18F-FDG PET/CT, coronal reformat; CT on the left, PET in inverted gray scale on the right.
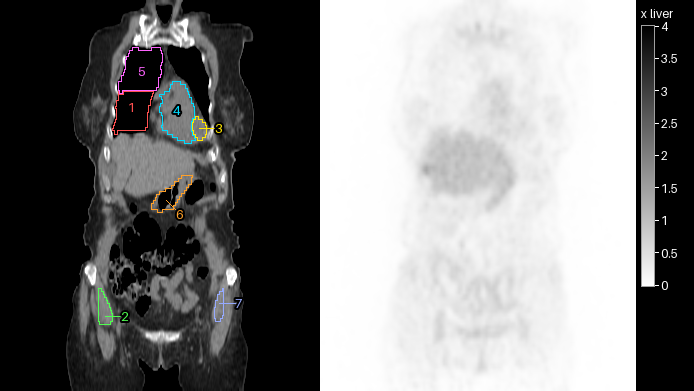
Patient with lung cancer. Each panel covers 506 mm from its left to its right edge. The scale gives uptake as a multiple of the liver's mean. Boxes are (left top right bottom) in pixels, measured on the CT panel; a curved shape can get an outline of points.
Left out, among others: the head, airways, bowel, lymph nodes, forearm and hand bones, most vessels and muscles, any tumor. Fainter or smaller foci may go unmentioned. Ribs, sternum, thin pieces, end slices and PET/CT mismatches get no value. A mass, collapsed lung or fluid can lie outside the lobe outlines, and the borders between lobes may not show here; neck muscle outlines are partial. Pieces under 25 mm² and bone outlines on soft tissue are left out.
The plane lies in the front part of the trunk.
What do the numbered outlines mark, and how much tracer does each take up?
1: middle lobe of the right lung, about 0.2 x liver
2: right iliopsoas muscle
3: heart muscle
4: right ventricle, about 0.6 x liver
5: upper lobe of the right lung, about 0.2 x liver
6: stomach with its contents, about 0.7 x liver
7: left iliopsoas muscle
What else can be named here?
Liver: (111 135 194 196); mean uptake on this slice 0.9 times the whole liver's mean
Upper lobe of the left lung: (168 47 208 118); about 0.2 x liver
Right femoral artery: (117 325 120 334)
Left iliac bone: (226 269 235 284)
Left pubic bone near the pubic tubercle: (162 332 178 340)
Right iliac bone: (85 263 95 284)
Right pubic bone near the pubic tubercle: (146 332 159 340)
Left clavicle: (173 19 187 37)
Right clavicle: (140 16 155 33); about 0.4 x liver
Sternum: (145 28 181 46)
Right ribs: (123 56 124 65) and (115 88 117 93) and (112 109 115 115) and (108 128 112 137) and (105 147 109 159)
Left ribs: (201 56 204 62) and (208 78 210 87) and (208 103 210 112) and (207 128 212 137) and (211 147 217 159)